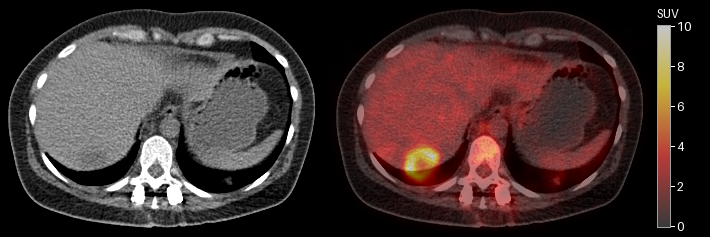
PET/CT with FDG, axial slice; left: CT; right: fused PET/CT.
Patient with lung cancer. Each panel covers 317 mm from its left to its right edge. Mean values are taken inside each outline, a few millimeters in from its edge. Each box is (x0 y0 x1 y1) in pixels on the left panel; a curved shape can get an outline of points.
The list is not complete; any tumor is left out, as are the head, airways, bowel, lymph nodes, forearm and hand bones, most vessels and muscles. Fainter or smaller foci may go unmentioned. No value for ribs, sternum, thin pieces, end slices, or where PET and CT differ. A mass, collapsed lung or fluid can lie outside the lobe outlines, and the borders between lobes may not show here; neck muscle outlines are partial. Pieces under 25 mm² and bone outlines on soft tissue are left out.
Lower chest and upper abdomen.
Liver, (37 42 179 167) and (192 70 222 101), SUVmean about 2.4. Left lower lobe: outline 288,124 285,140 271,166 250,183 236,189 223,192 201,189 184,175 178,163 177,150 182,134 183,147 192,161 217,170 232,170 226,176 229,184 235,175 234,170 254,167 268,160 and (272 61 282 72). The right lower lobe is at outline 135,142 139,142 139,146 128,169 117,180 107,183 107,173 111,165 122,161 131,152 and (49 158 89 184). Left upper lobe at (252 44 274 63). The spleen is at (203 142 268 167), SUVmean about 2.0. The stomach is at (189 64 267 157), SUVmean about 0.8. The aorta is at (160 118 179 137), SUVmean about 1.9. Inferior vena cava: (141 104 150 112). Left deep back muscles (181 196 208 210): SUVmean about 1.3. Right deep back muscles, (107 193 131 207), SUVmean about 1.1. The vertebrae (parts of two levels) are at (131 136 179 186) and (152 199 156 207), SUVmean about 4.4. Right ribs at (58 45 74 57) and (38 74 45 87) and (30 105 34 124) and (43 154 66 181) and (107 178 132 189). The left ribs are at (277 56 287 66) and (291 87 296 101) and (286 125 293 144) and (244 173 268 190) and (179 181 210 195).
A focus of increased uptake lies in the chest, right of the midline, next to the liver and the right lower lobe, at (75 144 111 183); peak over SUV 10, where the scale ends.